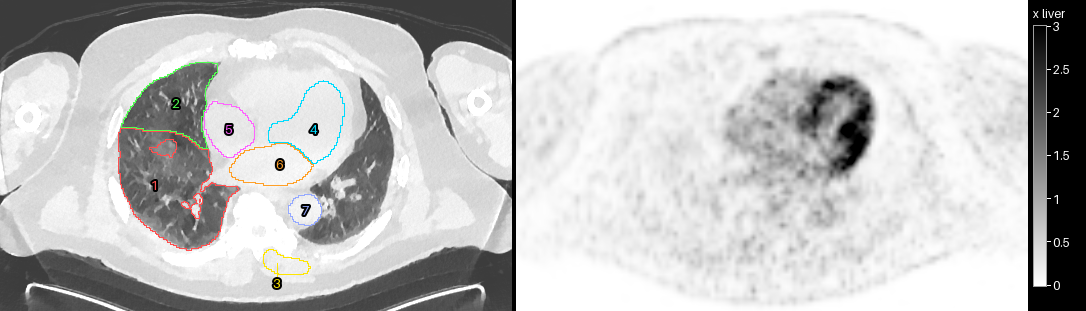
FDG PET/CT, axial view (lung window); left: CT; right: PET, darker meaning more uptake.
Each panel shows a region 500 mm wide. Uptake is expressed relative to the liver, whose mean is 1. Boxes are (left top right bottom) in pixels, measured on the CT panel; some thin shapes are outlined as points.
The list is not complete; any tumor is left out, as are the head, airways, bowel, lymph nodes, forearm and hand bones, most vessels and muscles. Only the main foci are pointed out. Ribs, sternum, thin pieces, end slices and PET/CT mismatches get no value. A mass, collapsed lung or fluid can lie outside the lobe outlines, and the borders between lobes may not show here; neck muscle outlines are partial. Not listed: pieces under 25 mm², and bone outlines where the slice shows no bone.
Chest.
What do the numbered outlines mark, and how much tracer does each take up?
1: right lower lobe
2: right middle lobe
3: left deep back muscles, mean uptake 0.3 times the liver's
4: left ventricle, mean uptake 1.6 times the liver's
5: right atrium, mean uptake 0.8 times the liver's
6: left atrium, mean uptake 0.9 times the liver's
7: aorta, mean uptake 0.8 times the liver's
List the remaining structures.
Left lower lobe: (299 145 393 245)
Left upper lobe: (355 79 393 150); mean uptake 0.1 times the liver's
Myocardium: outline 317,70 328,70 344,81 354,107 347,149 336,165 325,169 315,169 314,164 328,157 337,145 345,116 343,97 333,83 318,80 305,90 290,117 276,122 271,120 292,89; mean uptake 2.2 times the liver's
Right ventricle: (232 66 311 125); mean uptake 0.8 times the liver's
Right deep back muscles: (211 250 253 279); mean uptake 0.3 times the liver's
Left humerus: (467 88 492 115); mean uptake 0.2 times the liver's
Right humerus: (14 102 40 131); mean uptake 0.2 times the liver's
Sternum: (239 40 267 58)
Vertebrae (parts of two levels): (228 193 291 256) and (254 247 262 259); mean uptake 0.6 times the liver's
Right ribs: (154 64 165 76) and (107 106 122 146) and (109 177 128 222) and outline 235,222 240,224 240,230 222,256 197,265 175,265 164,259 166,252 189,255 214,246
Left ribs: (341 60 351 69) and (385 97 400 126) and (398 155 408 185) and outline 388,210 391,210 391,214 387,223 356,253 342,259 317,257 310,253 334,254 355,243 356,247 and outline 279,220 308,251 306,254 296,252 277,230 276,225